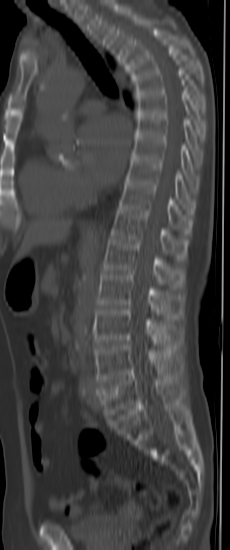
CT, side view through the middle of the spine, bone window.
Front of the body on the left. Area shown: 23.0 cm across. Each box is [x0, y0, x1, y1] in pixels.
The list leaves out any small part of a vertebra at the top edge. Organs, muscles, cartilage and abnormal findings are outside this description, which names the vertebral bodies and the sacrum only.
The vertebral bodies shown are:
- C7: [68, 0, 82, 14] (cut by the top edge)
- T1: [80, 10, 94, 26]
- T2: [93, 20, 114, 40]
- T3: [109, 34, 130, 55]
- T4: [121, 44, 143, 65]
- T5: [130, 58, 157, 79]
- T6: [136, 78, 162, 94]
- T7: [138, 95, 166, 114]
- T8: [137, 115, 167, 135]
- T9: [133, 140, 166, 159]
- T10: [127, 160, 160, 184]
- T11: [120, 188, 154, 211]
- T12: [113, 220, 146, 240]
- L1: [104, 244, 137, 270]
- L2: [97, 275, 133, 304]
- L3: [94, 310, 130, 339]
- L4: [95, 348, 133, 379]
- L5: [100, 380, 139, 414]
- Sacrum and coccyx: [109, 405, 201, 539]